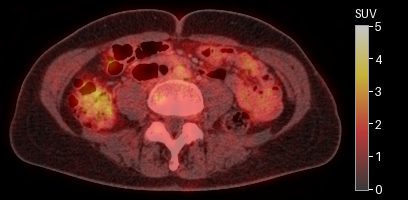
18F-FDG PET/CT, axial slice; fused image.
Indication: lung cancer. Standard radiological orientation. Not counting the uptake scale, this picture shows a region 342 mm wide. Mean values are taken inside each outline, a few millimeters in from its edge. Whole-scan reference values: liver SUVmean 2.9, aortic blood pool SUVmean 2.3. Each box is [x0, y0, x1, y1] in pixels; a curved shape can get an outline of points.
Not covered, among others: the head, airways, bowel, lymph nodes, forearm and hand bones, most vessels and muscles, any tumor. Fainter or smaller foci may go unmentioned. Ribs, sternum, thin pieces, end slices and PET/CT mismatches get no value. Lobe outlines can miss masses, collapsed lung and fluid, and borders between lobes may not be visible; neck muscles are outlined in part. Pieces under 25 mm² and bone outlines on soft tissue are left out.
Abdomen.
On this slice:
Left common iliac artery: [184, 69, 191, 77]
Left deep back muscles: [182, 137, 243, 177]; SUVmean about 0.8
Right deep back muscles: [104, 135, 166, 174]; SUVmean about 0.8
Left psoas: [202, 81, 231, 117]; SUVmean about 1.1
Right psoas: [118, 81, 146, 117]; SUVmean about 1.1
Vertebrae (parts of two levels): [147, 80, 201, 114] and [145, 123, 163, 134] and [184, 123, 201, 137] and outline 161,127 172,141 177,140 184,129 191,130 195,138 180,147 177,152 178,165 174,170 169,165 172,159 169,147 160,140 149,139 149,135; SUVmean about 1.9